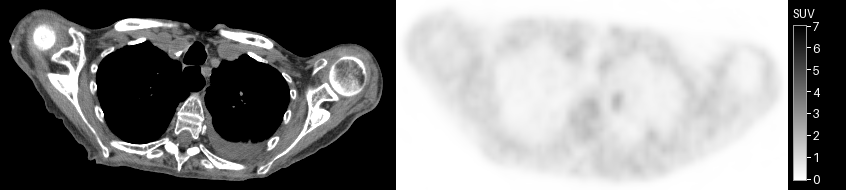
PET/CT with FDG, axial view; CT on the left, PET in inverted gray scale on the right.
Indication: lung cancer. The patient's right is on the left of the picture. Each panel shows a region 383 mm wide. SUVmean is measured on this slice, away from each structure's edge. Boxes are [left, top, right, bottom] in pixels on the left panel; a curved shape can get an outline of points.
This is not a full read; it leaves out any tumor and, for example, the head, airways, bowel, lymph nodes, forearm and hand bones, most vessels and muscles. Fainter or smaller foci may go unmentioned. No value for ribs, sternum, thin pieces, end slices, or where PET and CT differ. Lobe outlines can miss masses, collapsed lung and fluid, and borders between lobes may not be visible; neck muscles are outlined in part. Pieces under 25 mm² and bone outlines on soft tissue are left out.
Chest.
The left upper lobe is at [205, 55, 289, 140], SUVmean 0.5. Right upper lobe [97, 41, 187, 143]: SUVmean 0.4. Left deep back muscles at [185, 160, 205, 173]. Right deep back muscles: [153, 155, 175, 171]. The left clavicle is at [221, 31, 272, 48]. Right clavicle: [115, 18, 176, 30]. Left humerus [328, 54, 366, 96]: SUVmean 0.4. The right humerus is at [28, 22, 59, 53], SUVmean 0.6. The left scapula is at outline 324,82 338,97 338,100 327,100 322,104 330,114 329,118 275,160 266,171 259,172 261,166 284,151 301,132 308,115 307,94 and [316, 60, 326, 70], SUVmean 1.2. Right scapula, outline 71,28 82,36 83,61 77,76 77,101 84,118 107,147 106,156 95,134 46,75 67,72 63,64 52,61 51,57 61,47 72,43, SUVmean 0.9. The vertebrae (parts of three levels) are at [179, 97, 202, 120] and [174, 117, 201, 139] and [165, 143, 187, 169] and [188, 147, 198, 154] and [146, 149, 162, 157] and [202, 160, 212, 168], SUVmean 1.7. Right ribs: [128, 38, 144, 43] and [102, 47, 113, 56] and [91, 64, 96, 71] and [89, 81, 96, 92] and [96, 106, 102, 120] and [111, 137, 168, 154]. Left ribs: [248, 52, 267, 62] and [282, 73, 292, 82] and [290, 89, 295, 97] and [283, 110, 290, 123] and [268, 137, 278, 149] and outline 201,144 217,158 230,163 241,164 246,168 229,169 215,166 201,150.